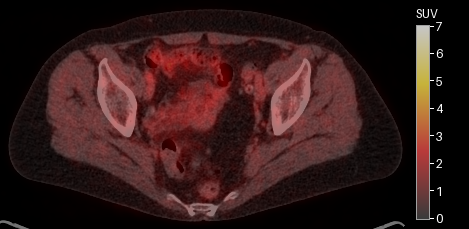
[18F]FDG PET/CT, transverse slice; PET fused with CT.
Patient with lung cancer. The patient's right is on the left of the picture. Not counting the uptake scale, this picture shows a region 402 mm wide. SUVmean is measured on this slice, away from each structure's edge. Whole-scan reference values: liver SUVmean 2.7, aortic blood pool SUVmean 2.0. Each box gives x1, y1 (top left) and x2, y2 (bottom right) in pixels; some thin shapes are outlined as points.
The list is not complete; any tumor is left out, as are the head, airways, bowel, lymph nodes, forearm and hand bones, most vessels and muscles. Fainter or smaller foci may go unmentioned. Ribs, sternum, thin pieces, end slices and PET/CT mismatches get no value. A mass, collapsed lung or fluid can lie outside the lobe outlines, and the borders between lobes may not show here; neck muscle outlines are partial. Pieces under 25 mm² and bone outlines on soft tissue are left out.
The slice passes through the pelvis.
The left external iliac artery is at x1=255 y1=71 x2=261 y2=83. Right external iliac artery: x1=144 y1=70 x2=152 y2=83. Left external iliac vein: x1=253 y1=84 x2=264 y2=100. The right external iliac vein is at x1=144 y1=84 x2=154 y2=100. Left gluteus maximus, outline 355,128 354,146 346,153 301,167 264,192 255,195 247,192 248,184 256,174 292,148, SUVmean about 0.8. The right gluteus maximus is at outline 54,119 104,142 140,165 163,191 169,204 161,203 95,164 61,152 53,143, SUVmean about 0.8. Left gluteus medius x1=295 y1=67 x2=357 y2=140: SUVmean about 1.0. The right gluteus medius is at x1=48 y1=62 x2=87 y2=126, SUVmean about 1.0. The left gluteus minimus is at outline 319,65 327,67 326,100 306,123 296,127 296,122 315,93 316,68, SUVmean about 0.9. Right gluteus minimus, x1=76 y1=61 x2=107 y2=124, SUVmean about 0.9. Left iliopsoas, x1=262 y1=45 x2=315 y2=90, SUVmean about 1.0. Right iliopsoas, outline 101,47 110,48 122,61 140,71 143,76 140,92 133,92 110,64 96,53, SUVmean about 1.0. Left ilium, x1=271 y1=59 x2=311 y2=133, SUVmean about 1.3. Right ilium, x1=98 y1=59 x2=137 y2=135, SUVmean about 1.2. Sacrum at outline 168,194 174,194 184,205 212,204 218,206 212,215 207,213 206,210 195,209 191,215 183,204 168,198 and x1=224 y1=191 x2=237 y2=201.